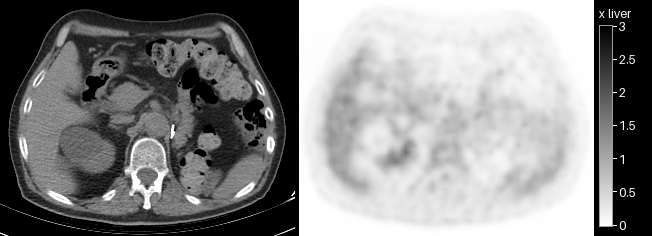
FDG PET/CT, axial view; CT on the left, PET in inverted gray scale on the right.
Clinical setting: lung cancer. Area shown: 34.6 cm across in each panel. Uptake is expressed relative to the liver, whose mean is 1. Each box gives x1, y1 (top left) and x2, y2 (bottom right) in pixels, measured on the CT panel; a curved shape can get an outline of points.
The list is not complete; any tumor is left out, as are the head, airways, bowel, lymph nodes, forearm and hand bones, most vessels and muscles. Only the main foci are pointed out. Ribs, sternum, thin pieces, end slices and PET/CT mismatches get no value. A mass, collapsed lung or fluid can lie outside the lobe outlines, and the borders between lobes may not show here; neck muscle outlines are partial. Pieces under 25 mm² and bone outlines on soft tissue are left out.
Abdominal level.
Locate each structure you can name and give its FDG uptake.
Right adrenal gland at x1=109 y1=124 x2=119 y2=129. Right kidney x1=76 y1=134 x2=114 y2=171: mean uptake 1.1 times the liver's. The liver is at x1=26 y1=41 x2=91 y2=193, here 1.0 times the whole liver's mean. The pancreas is at x1=110 y1=82 x2=142 y2=109 and x1=174 y1=102 x2=194 y2=147, mean uptake 0.6 times the liver's. Spleen x1=213 y1=155 x2=262 y2=198: mean uptake 0.8 times the liver's. Stomach x1=93 y1=55 x2=127 y2=77: mean uptake 0.5 times the liver's. Aorta, x1=145 y1=112 x2=169 y2=136, mean uptake 0.8 times the liver's. The inferior vena cava is at x1=110 y1=114 x2=133 y2=123. The portal and splenic vein is at x1=136 y1=91 x2=146 y2=102. The left deep back muscles are at x1=152 y1=189 x2=193 y2=214, mean uptake 0.3 times the liver's. Right deep back muscles, x1=96 y1=190 x2=140 y2=212, mean uptake 0.3 times the liver's. Vertebrae (parts of two levels) x1=129 y1=138 x2=167 y2=194 and x1=137 y1=185 x2=157 y2=208: mean uptake 0.8 times the liver's. Right ribs: x1=33 y1=71 x2=44 y2=86 and x1=24 y1=99 x2=31 y2=112 and x1=19 y1=138 x2=26 y2=157 and x1=48 y1=191 x2=70 y2=203 and x1=102 y1=191 x2=114 y2=200. The left ribs are at x1=255 y1=81 x2=264 y2=94 and x1=265 y1=108 x2=272 y2=119 and x1=267 y1=137 x2=273 y2=151 and x1=237 y1=183 x2=254 y2=196 and x1=186 y1=195 x2=200 y2=203.